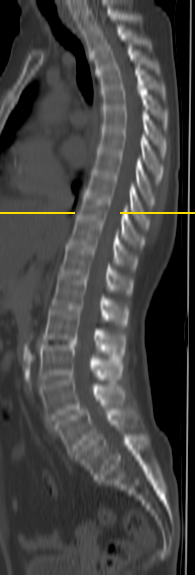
The yellow line on this side view shows where the following axial slice lies.
The line crosses the T10 vertebral body.
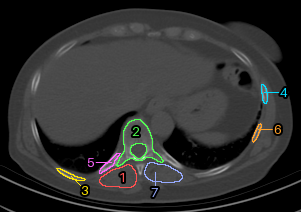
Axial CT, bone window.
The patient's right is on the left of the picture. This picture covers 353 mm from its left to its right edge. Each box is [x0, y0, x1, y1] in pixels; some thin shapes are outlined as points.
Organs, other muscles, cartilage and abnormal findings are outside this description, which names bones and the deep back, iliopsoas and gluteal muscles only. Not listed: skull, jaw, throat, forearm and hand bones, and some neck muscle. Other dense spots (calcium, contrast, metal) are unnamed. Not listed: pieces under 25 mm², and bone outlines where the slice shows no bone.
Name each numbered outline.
1: right paraspinal muscles
2: T10
3: right rib 9
4: left rib 7
5: right rib 10
6: left rib 8
7: left paraspinal muscles
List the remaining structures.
Part of T9: [136, 164, 143, 173]
Left rib 6: [233, 50, 251, 66]
Left rib 9: [195, 163, 230, 177]
Left rib 10: [159, 150, 181, 169]
Right rib 6: [55, 41, 75, 57]
Right rib 7: [31, 71, 39, 93]
Right rib 8: [31, 121, 39, 144]